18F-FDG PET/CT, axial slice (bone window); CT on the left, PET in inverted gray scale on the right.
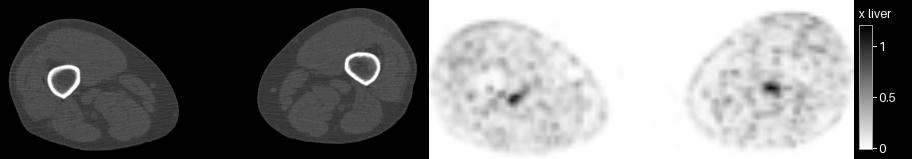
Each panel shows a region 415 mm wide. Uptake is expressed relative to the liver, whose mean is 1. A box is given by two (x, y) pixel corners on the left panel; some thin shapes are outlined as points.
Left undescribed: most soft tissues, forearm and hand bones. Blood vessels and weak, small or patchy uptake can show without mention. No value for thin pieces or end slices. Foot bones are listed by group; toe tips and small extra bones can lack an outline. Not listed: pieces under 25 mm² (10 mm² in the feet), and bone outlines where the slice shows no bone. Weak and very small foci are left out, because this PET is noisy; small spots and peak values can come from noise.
Thigh level.
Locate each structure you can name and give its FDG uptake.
The left femur is at (344, 51)-(380, 85), mean uptake 0.1 times the liver's. Right femur (47, 64)-(80, 98): mean uptake 0.1 times the liver's.